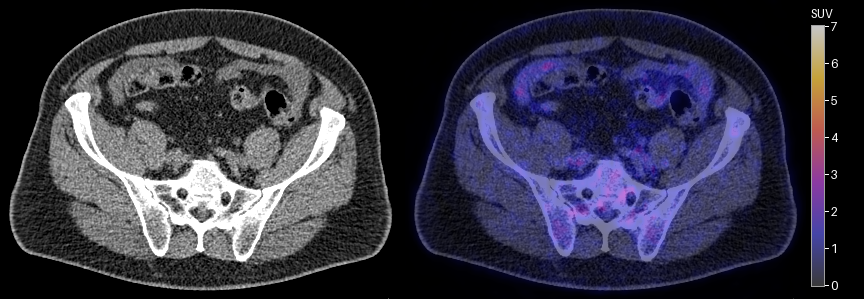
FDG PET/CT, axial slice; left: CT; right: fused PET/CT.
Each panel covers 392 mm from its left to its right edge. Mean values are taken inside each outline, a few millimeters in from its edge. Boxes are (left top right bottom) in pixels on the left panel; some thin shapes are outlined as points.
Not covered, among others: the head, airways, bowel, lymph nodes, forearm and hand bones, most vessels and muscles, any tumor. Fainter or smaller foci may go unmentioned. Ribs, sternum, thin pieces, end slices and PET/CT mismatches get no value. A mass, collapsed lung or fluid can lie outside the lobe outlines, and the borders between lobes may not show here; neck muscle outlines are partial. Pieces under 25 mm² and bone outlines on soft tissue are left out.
Pelvis.
[{"structure": "left iliac artery", "location": "(240 158 247 166)"}, {"structure": "right iliac artery", "location": "(165 149 173 162)"}, {"structure": "left iliac vein", "location": "(219 149 242 168)"}, {"structure": "right iliac vein", "location": "(168 152 182 165)"}, {"structure": "left deep back muscles", "location": "(205 232 228 257)", "uptake": "SUVmean 0.6"}, {"structure": "right deep back muscles", "location": "(171 231 194 256)", "uptake": "SUVmean 0.8"}, {"structure": "left gluteus maximus", "location": "(259 220 324 259)", "uptake": "SUVmean 0.7"}, {"structure": "right gluteus maximus", "location": "(66 203 145 256)", "uptake": "SUVmean 0.6"}, {"structure": "left gluteus medius", "location": "(268 140 355 228)", "uptake": "SUVmean 0.6"}, {"structure": "right gluteus medius", "location": "(49 135 134 219)", "uptake": "SUVmean 0.6"}, {"structure": "right gluteus minimus", "location": "outline 65,117 70,121 74,136 85,153 108,174 94,170 72,150 63,125"}, {"structure": "left iliopsoas", "location": "(243 120 321 183)", "uptake": "SUVmean 0.8"}, {"structure": "right iliopsoas", "location": "(91 114 165 173)", "uptake": "SUVmean 0.8"}, {"structure": "left ilium", "location": "outline 322,107 333,109 344,117 344,126 330,154 316,168 285,187 265,220 251,253 244,260 237,259 232,250 235,221 262,199 265,187 293,174 311,156 322,137", "uptake": "SUVmean 1.4"}, {"structure": "right ilium", "location": "outline 77,92 90,94 88,120 94,142 102,153 123,171 147,180 145,188 164,209 170,236 167,250 161,256 152,251 143,233 139,212 125,183 89,156 78,140 71,112 65,103", "uptake": "SUVmean 1.4"}, {"structure": "sacrum", "location": "(146 160 261 247)", "uptake": "SUVmean 1.6"}]